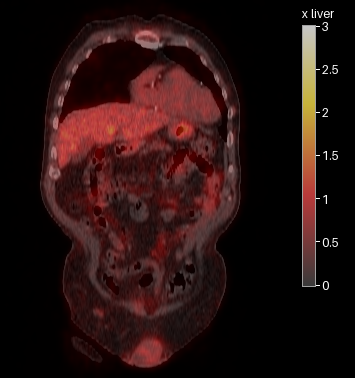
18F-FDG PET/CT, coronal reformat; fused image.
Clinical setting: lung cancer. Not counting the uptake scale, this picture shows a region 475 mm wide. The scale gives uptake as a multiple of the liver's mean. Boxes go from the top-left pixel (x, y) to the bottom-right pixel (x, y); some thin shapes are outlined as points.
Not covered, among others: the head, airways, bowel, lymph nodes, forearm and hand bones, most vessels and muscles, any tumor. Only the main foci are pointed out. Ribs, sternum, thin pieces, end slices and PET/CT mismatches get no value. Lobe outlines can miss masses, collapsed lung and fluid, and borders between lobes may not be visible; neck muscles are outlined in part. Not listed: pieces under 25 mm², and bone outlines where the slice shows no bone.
The plane lies in the front part of the trunk.
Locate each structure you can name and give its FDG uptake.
On this slice:
- Gallbladder: (72, 137) to (93, 161); mean uptake 0.7 times the liver's
- Liver: (57, 103) to (177, 168); mean uptake on this slice 1.0 times the whole liver's mean
- Right middle lobe: (61, 72) to (137, 118); mean uptake 0.2 times the liver's
- Left upper lobe: outline (167, 47) (186, 47) (187, 50) (191, 50) (195, 56) (198, 56) (201, 65) (213, 75) (213, 80) (221, 91) (221, 99) (227, 109) (227, 118) (225, 119) (225, 133) (227, 136) (225, 140) (225, 137) (220, 133) (222, 112) (215, 99) (214, 91) (204, 80) (200, 80) (191, 71) (188, 71) (185, 65) (181, 65) (180, 61) (170, 58) (165, 52); mean uptake 0.2 times the liver's
- Right upper lobe: (78, 41) to (153, 71); mean uptake 0.2 times the liver's
- Pancreas: (139, 141) to (171, 155)
- Stomach: (168, 122) to (193, 140) and (116, 137) to (145, 155); mean uptake 0.9 times the liver's
- Myocardium: (180, 87) to (219, 124); mean uptake 0.5 times the liver's
- Right atrium: (130, 72) to (153, 105); mean uptake 0.7 times the liver's
- Left ventricle: (190, 97) to (214, 118); mean uptake 0.7 times the liver's
- Right ventricle: (150, 69) to (197, 118); mean uptake 0.7 times the liver's
- Sternum: (135, 31) to (158, 46)
- Right ribs: (86, 50) to (90, 58) and (72, 66) to (77, 71) and (65, 81) to (69, 90) and (59, 97) to (63, 105) and (53, 119) to (57, 127) and (51, 147) to (55, 158)
- Left ribs: (200, 56) to (205, 65) and (214, 75) to (218, 83) and (222, 91) to (226, 99) and (228, 109) to (232, 118) and (228, 131) to (232, 146)